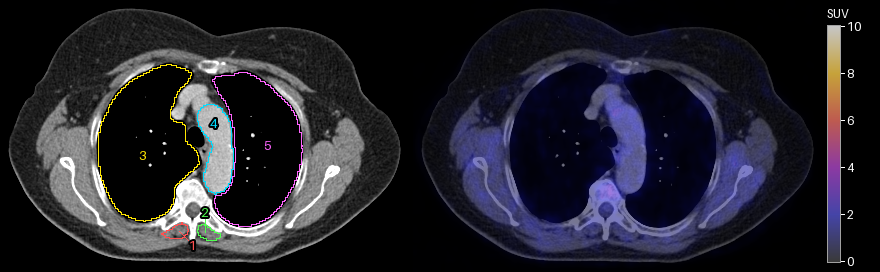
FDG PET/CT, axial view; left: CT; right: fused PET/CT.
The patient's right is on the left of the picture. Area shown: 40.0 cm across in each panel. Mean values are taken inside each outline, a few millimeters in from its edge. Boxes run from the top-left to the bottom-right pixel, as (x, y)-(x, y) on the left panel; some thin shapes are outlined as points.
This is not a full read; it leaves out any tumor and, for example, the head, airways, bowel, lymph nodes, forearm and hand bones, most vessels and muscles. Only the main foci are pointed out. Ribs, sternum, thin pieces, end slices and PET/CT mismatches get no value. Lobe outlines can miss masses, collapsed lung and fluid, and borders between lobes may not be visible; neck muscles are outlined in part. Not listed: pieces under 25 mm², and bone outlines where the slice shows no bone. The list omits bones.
Thoracic level.
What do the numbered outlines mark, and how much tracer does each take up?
1: right deep back muscles, SUVmean 1.1
2: left deep back muscles, SUVmean 1.1
3: right upper lobe, SUVmean 0.4
4: aorta, SUVmean 1.4
5: left upper lobe, SUVmean 0.4